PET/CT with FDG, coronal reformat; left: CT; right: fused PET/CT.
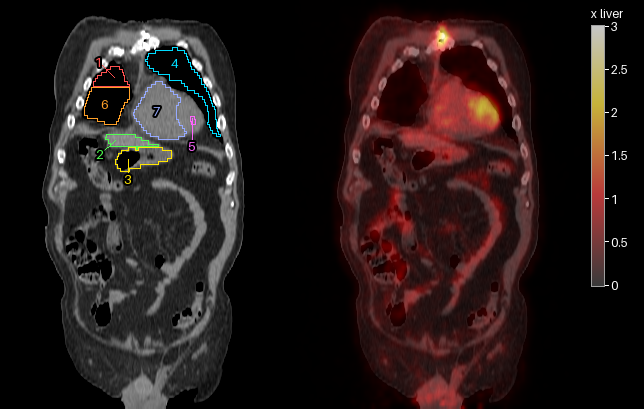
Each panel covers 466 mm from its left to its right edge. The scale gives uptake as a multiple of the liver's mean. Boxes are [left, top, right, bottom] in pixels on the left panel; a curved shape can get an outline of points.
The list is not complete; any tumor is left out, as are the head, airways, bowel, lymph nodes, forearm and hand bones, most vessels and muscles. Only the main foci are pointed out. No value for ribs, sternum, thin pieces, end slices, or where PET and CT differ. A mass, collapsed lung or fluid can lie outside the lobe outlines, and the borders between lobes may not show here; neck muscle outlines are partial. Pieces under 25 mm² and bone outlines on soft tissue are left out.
The plane lies in the front part of the trunk.
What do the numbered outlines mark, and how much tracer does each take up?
1: upper lobe of the right lung, about 0.2 x liver
2: liver, mean uptake on this slice 0.8 times the whole liver's mean
3: stomach with its contents, about 0.6 x liver
4: upper lobe of the left lung, about 0.3 x liver
5: left ventricle
6: middle lobe of the right lung, about 0.2 x liver
7: right ventricle, about 0.9 x liver
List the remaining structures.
Heart muscle: [177, 100, 203, 133]; up to 2.1 x liver
Sternum: [133, 31, 158, 52]
Right ribs: [108, 47, 119, 55] and [97, 59, 107, 71] and [84, 78, 90, 90] and [76, 97, 83, 108] and [67, 116, 74, 130] and [58, 150, 63, 158]
Left ribs: [178, 41, 186, 49] and [192, 59, 201, 71] and [204, 78, 211, 86] and [213, 97, 220, 105] and [218, 116, 225, 130] and [226, 144, 231, 155] and [228, 172, 234, 177]
A focus of increased uptake lies at the edge of the sternum, at [144, 25, 154, 43]; up to 2.8 x liver.